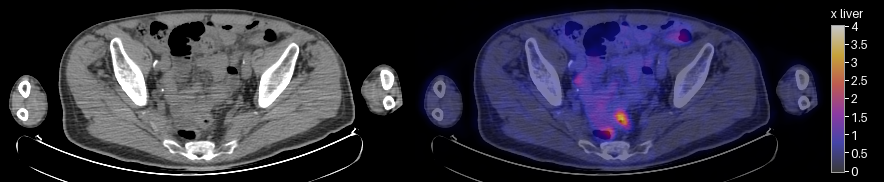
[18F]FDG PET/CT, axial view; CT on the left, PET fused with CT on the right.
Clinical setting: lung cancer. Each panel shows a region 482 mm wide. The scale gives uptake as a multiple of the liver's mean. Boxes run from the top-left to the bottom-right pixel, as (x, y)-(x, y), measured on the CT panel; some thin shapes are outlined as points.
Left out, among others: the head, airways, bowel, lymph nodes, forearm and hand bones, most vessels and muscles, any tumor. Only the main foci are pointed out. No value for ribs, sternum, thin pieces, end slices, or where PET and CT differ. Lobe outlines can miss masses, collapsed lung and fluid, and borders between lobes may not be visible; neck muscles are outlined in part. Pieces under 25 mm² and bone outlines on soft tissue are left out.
Pelvic level.
The left external iliac artery is at (243, 51)-(250, 62). Right external iliac artery: (154, 58)-(158, 67). Left iliac vein: (241, 63)-(250, 78). The right iliac vein is at (158, 59)-(168, 70). Left gluteus maximus outline (332, 102) (335, 105) (331, 113) (312, 126) (271, 141) (249, 153) (236, 153) (237, 146) (264, 124): about 0.3 x liver. The right gluteus maximus is at (82, 107)-(167, 155), about 0.3 x liver. The left gluteus medius is at (268, 49)-(337, 117), about 0.3 x liver. The right gluteus medius is at outline (79, 46) (86, 51) (86, 66) (92, 75) (135, 116) (135, 120) (123, 118) (106, 108) (80, 105) (69, 82) (71, 54), about 0.4 x liver. Left gluteus minimus outline (310, 49) (317, 50) (317, 55) (308, 75) (290, 94) (280, 99) (279, 96) (298, 71) (304, 53): about 0.3 x liver. Right gluteus minimus outline (95, 41) (102, 44) (109, 67) (127, 100) (121, 98) (97, 73) (91, 61) (91, 45): about 0.4 x liver. Left iliopsoas muscle outline (296, 32) (303, 35) (301, 41) (290, 43) (265, 69) (258, 71) (253, 67) (252, 56) (257, 50) (269, 48): about 0.3 x liver. Right iliopsoas muscle outline (109, 28) (122, 31) (147, 49) (149, 63) (144, 71) (137, 66) (117, 38) (106, 34): about 0.3 x liver. Left iliac bone, (259, 44)-(298, 107), about 0.4 x liver. Right iliac bone, (110, 38)-(145, 105), about 0.5 x liver. Sacrum, (164, 140)-(236, 159), about 0.3 x liver.
Further areas of uptake in the abdomen or pelvis: (200, 112)-(212, 124) and (191, 129)-(195, 134); brightest of these: up to 3.4 x liver.